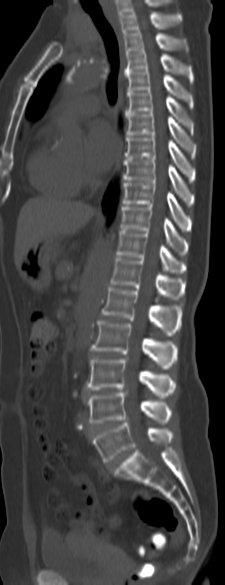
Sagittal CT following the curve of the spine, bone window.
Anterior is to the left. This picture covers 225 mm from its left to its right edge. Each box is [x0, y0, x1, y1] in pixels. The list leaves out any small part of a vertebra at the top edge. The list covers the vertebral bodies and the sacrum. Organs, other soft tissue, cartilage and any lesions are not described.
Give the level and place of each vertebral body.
Vertebral bodies, top to bottom:
C7: [117, 0, 131, 11] (only partly shown)
T1: [120, 15, 136, 29]
T2: [125, 33, 142, 50]
T3: [128, 52, 145, 68]
T4: [128, 72, 150, 89]
T5: [129, 93, 151, 110]
T6: [129, 114, 153, 134]
T7: [128, 138, 154, 158]
T8: [126, 162, 154, 180]
T9: [125, 185, 154, 203]
T10: [121, 208, 150, 230]
T11: [118, 233, 147, 256]
T12: [112, 259, 142, 284]
L1: [104, 288, 136, 317]
L2: [95, 321, 130, 351]
L3: [90, 360, 124, 389]
L4: [89, 393, 124, 422]
L5: [94, 424, 131, 459]
Sacrum and coccyx: [114, 447, 200, 572]